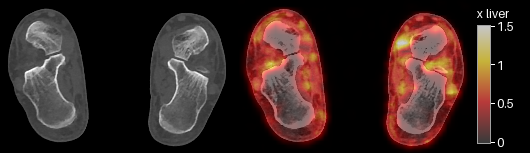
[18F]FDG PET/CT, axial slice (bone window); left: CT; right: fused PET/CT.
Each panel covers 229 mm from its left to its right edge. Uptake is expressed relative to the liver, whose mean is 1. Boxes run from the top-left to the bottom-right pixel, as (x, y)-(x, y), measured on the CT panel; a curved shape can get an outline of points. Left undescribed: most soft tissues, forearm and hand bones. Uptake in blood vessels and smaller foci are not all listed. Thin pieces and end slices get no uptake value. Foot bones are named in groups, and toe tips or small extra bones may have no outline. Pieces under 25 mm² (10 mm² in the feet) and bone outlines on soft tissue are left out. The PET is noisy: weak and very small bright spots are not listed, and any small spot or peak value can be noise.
The slice passes through the ankles or feet.
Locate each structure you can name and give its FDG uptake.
The left tarsal bones are at (160, 26)-(209, 133), mean uptake 0.1 times the liver's. Right tarsal bones (23, 20)-(76, 128): mean uptake 0.1 times the liver's.
Focal uptake in the left ankle or foot, next to the left tarsal bones, at (156, 34)-(176, 52): peak over 1.5 x liver, where the scale ends. Blood vessels and other physiologic uptake can look like this, as can disease.